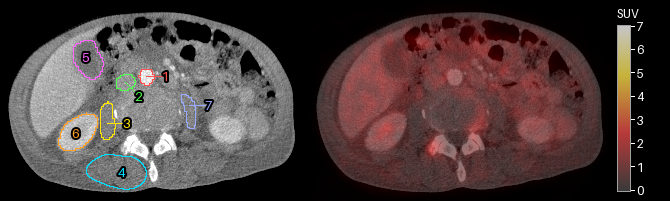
18F-FDG PET/CT, axial view; left: CT; right: fused PET/CT.
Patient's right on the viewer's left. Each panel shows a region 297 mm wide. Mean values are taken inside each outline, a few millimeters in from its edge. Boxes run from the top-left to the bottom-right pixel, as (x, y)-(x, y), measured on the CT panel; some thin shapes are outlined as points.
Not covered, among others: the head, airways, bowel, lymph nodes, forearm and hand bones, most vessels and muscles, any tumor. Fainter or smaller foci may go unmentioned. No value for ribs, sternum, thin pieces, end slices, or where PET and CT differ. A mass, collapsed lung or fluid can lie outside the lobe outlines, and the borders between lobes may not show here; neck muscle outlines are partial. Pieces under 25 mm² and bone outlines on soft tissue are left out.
Abdomen.
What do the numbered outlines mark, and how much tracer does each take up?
1: aorta
2: inferior vena cava, SUVmean 1.2, similar to the liver
3: right psoas, SUVmean 0.4
4: right deep back muscles, SUVmean 0.5
5: gallbladder, SUVmean 1.1, below the liver
6: right kidney, SUVmean 1.4, similar to the liver
7: left psoas, SUVmean 0.6
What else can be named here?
Left kidney: (210, 120)-(240, 142)
Liver: (30, 40)-(89, 136); SUVmean 1.3
Left deep back muscles: (160, 145)-(218, 185); SUVmean 0.5
Vertebrae (parts of two levels): (161, 134)-(175, 150) and (120, 135)-(137, 154) and (155, 140)-(169, 154) and (130, 141)-(146, 157) and (149, 163)-(157, 180)